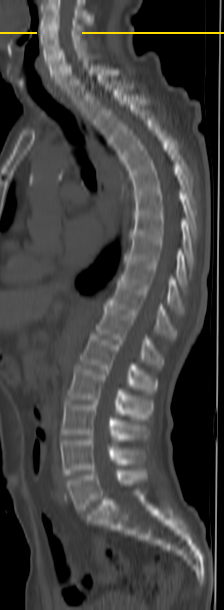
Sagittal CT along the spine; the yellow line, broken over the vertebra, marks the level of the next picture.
The line crosses the C4 vertebral body.
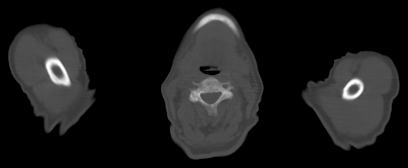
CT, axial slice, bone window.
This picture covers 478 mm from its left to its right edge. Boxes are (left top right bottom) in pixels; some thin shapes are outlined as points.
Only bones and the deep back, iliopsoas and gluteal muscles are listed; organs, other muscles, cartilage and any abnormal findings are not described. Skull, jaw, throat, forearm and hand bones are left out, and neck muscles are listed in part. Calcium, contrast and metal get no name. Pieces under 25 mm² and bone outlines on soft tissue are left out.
Labeled structures:
Part of C3: (206 107 216 115)
C4: (190 78 232 108)
Left humerus: (342 78 363 100)
Right humerus: (45 56 70 86)